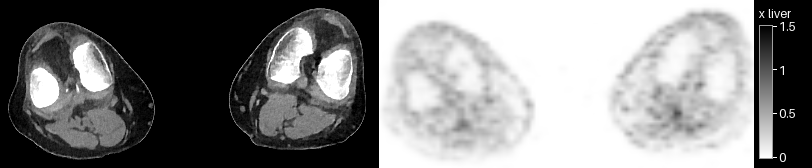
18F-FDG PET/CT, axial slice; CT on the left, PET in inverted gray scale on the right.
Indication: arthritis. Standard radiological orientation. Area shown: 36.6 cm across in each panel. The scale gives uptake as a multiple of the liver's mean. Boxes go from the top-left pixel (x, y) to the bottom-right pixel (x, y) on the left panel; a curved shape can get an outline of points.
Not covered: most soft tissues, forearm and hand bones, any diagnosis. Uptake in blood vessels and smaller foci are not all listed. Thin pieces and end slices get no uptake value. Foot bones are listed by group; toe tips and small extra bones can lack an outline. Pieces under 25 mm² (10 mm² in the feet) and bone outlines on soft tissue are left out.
Knee region.
Left femur, (268, 28) to (313, 84) and (317, 48) to (353, 99), mean uptake 0.1 times the liver's. Right femur, (73, 42) to (110, 93) and (30, 66) to (61, 108), mean uptake 0.1 times the liver's. The right tibia is at (65, 86) to (79, 102).